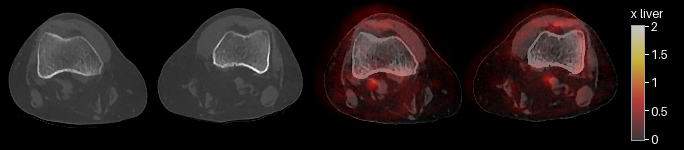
FDG PET/CT, transverse slice (bone window); left: CT; right: fused PET/CT.
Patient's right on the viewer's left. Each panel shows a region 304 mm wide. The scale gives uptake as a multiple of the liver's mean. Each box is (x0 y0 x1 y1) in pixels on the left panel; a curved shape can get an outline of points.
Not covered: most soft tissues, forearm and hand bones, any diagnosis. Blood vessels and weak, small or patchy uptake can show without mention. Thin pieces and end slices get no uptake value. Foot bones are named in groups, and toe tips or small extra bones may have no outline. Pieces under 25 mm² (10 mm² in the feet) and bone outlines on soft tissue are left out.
Knee region.
Outlined structures:
- Left femur: (211 29 270 73); mean uptake 0.1 times the liver's
- Right femur: (36 31 101 78); mean uptake 0.1 times the liver's